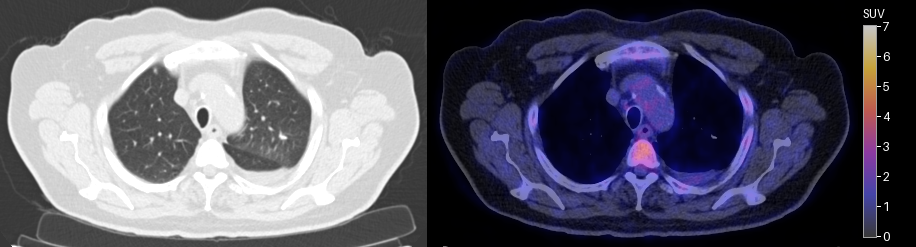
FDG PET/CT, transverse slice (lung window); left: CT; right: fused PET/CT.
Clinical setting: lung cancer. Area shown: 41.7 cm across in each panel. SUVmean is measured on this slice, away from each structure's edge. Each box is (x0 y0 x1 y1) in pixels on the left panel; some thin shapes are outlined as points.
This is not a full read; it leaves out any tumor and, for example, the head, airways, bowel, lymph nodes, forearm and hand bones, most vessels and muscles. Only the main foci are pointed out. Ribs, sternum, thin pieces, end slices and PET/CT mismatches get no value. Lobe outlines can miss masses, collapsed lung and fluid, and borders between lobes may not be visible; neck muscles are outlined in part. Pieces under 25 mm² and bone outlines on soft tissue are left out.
Chest.
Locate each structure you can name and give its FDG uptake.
| Structure | Location | Uptake |
|---|---|---|
| left lower lobe | (224 144 290 182) | SUVmean 0.9 |
| left upper lobe | (225 60 310 166) | SUVmean 0.4 |
| right upper lobe | (108 63 201 183) | SUVmean 0.4 |
| aorta | (200 75 243 129) | SUVmean 1.6 |
| left deep back muscles | (214 186 244 209) | SUVmean 0.7 |
| right deep back muscles | (173 184 204 206) | SUVmean 0.7 |
| left scapula | outline 355,138 358,145 346,149 342,167 326,183 325,189 334,197 332,200 318,204 310,195 303,195 282,207 297,190 323,182 340,163 343,141 | SUVmean 1.3 |
| right scapula | outline 63,132 77,136 79,159 98,181 120,189 131,208 110,190 102,190 93,199 81,193 90,186 91,178 76,160 74,145 60,138 | - |
| sternum | (178 39 235 61) | - |
| vertebrae (parts of two levels) | (196 140 226 166) and (216 173 224 176) and outline 194,175 204,177 207,180 215,180 216,177 226,175 226,179 220,182 210,193 209,208 207,209 205,208 207,206 207,193 and (230 184 241 192) | SUVmean 3.2 |
| right ribs | (122 58 152 89) and (97 106 106 132) and outline 105,149 112,153 123,169 142,183 164,184 184,177 174,189 144,191 117,174 | - |
| left ribs | (254 46 293 80) and (308 90 321 114) and outline 317,129 321,129 320,140 312,160 301,176 289,185 272,194 249,193 234,179 233,175 236,175 262,187 279,187 289,183 296,176 | - |